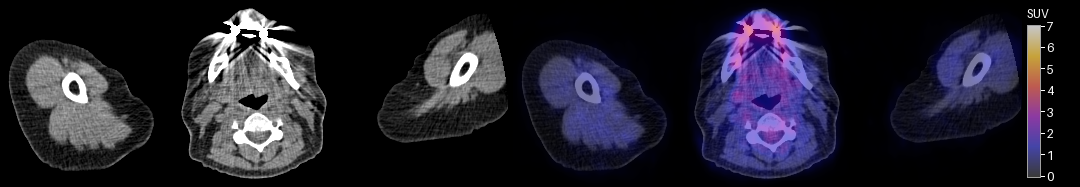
PET/CT with FDG, axial view; left: CT; right: fused PET/CT.
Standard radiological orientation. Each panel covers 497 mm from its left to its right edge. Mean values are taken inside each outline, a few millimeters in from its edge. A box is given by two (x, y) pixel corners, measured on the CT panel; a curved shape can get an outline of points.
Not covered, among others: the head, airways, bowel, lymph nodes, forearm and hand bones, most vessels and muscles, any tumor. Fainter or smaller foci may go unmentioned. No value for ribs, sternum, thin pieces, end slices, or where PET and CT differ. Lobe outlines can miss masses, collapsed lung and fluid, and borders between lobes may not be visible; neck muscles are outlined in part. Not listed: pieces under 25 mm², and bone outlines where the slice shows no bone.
Level of the middle cervical spine.
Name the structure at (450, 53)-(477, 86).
Left humerus, SUVmean about 0.8.
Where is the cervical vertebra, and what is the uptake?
At (232, 114)-(282, 151); SUVmean about 1.8.
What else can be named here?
Right humerus: (62, 73)-(87, 103); SUVmean about 0.7
There is a focus of increased uptake at the level of the middle of the neck, over 4 cm in front of the spine, near the midline (peak SUV 4.0 in this picture), at (252, 21)-(267, 44). There is a focus of increased uptake at the level of the middle of the neck, over 4 cm in front of the spine (peak SUV 4.0 in this picture), at (226, 23)-(241, 53).